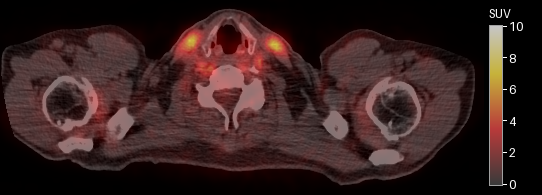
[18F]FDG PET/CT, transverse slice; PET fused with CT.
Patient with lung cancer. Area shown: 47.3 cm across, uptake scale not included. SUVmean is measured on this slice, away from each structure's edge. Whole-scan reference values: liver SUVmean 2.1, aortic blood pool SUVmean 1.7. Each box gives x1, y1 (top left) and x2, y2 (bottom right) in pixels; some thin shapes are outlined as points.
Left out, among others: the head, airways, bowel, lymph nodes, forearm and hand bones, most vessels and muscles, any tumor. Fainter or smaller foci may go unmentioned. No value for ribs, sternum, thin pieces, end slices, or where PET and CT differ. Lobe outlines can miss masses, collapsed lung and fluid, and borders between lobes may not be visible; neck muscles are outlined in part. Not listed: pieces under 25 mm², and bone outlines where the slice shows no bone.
The slice passes through the middle of the neck.
Structures:
Left deep back muscles (part): x1=238 y1=115 x2=270 y2=142; SUVmean about 0.9
Right deep back muscles (part): x1=186 y1=110 x2=220 y2=137; SUVmean about 0.9
Left clavicle: x1=323 y1=110 x2=348 y2=138; SUVmean about 0.7
Right clavicle: x1=101 y1=108 x2=133 y2=137; SUVmean about 0.9
Left humerus: x1=366 y1=78 x2=420 y2=140; SUVmean about 0.5
Right humerus: x1=42 y1=76 x2=97 y2=131; SUVmean about 0.7
Left scapula: x1=370 y1=148 x2=401 y2=165; SUVmean about 0.6
Right scapula: x1=59 y1=134 x2=92 y2=152; SUVmean about 1.0
Cervical vertebrae (parts of two levels): x1=212 y1=66 x2=240 y2=83 and outline 241,75 244,86 250,86 255,79 260,81 262,105 259,108 243,106 236,113 235,128 232,115 243,87 214,88 211,97 228,115 226,129 226,116 216,106 201,105 195,86 210,86 211,76 227,86 237,82; SUVmean about 1.3
There is a focus of increased uptake in the middle of the neck, far left of the midline (peak SUV 7.0 in this picture), at x1=265 y1=36 x2=285 y2=54. There is a focus of increased uptake in the middle of the neck, right of the midline, in front of the spine (peak SUV 6.8 in this picture), at x1=178 y1=31 x2=201 y2=54. Focal uptake in the middle of the neck, left of the midline, in front of the spine, at x1=254 y1=54 x2=262 y2=69: peak SUV 4.4 in this picture. There is a focus of increased uptake in the middle of the neck, right of the midline, next to the spine (peak SUV 4.4 in this picture), at x1=196 y1=61 x2=215 y2=75. Focal uptake in the middle of the neck, left of the midline, next to the spine, at x1=239 y1=62 x2=247 y2=71: peak SUV 3.6 in this picture. There is a focus of increased uptake in the middle of the neck, left of the midline, in front of the spine (peak SUV 3.2 in this picture), at x1=238 y1=46 x2=245 y2=54.